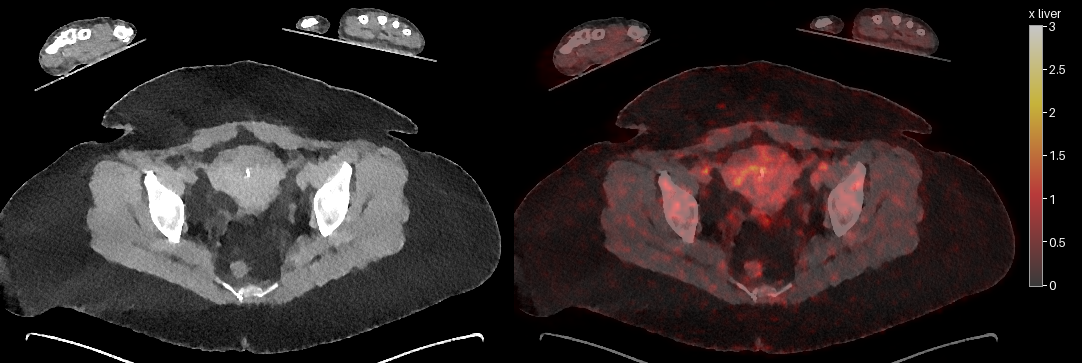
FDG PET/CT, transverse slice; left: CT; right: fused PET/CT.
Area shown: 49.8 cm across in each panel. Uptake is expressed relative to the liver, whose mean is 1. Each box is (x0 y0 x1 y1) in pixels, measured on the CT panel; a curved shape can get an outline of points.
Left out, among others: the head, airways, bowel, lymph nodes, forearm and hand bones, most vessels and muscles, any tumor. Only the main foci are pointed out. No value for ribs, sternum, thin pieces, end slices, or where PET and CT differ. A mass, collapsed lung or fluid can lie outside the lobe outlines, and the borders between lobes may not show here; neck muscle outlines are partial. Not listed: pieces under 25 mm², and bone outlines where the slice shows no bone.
Pelvis.
[{"structure": "left external iliac artery", "location": "(306 160 313 169)"}, {"structure": "right external iliac artery", "location": "(178 165 185 172)"}, {"structure": "left external iliac vein", "location": "(297 168 308 187)"}, {"structure": "right external iliac vein", "location": "(184 170 196 182)"}, {"structure": "left gluteus maximus", "location": "outline 401,216 402,239 390,252 329,279 305,295 275,298 275,291 294,274 343,246 376,233", "uptake": "mean uptake 0.2 times the liver's"}, {"structure": "right gluteus maximus", "location": "outline 97,231 113,234 141,250 200,271 222,288 225,299 214,301 107,256 95,242", "uptake": "mean uptake 0.2 times the liver's"}, {"structure": "left gluteus medius", "location": "(346 157 402 239)", "uptake": "mean uptake 0.3 times the liver's"}, {"structure": "right gluteus medius", "location": "(92 173 139 241)", "uptake": "mean uptake 0.3 times the liver's"}, {"structure": "left gluteus minimus", "location": "(346 162 368 224)", "uptake": "mean uptake 0.2 times the liver's"}, {"structure": "right gluteus minimus", "location": "(123 173 156 230)", "uptake": "mean uptake 0.2 times the liver's"}, {"structure": "left iliopsoas", "location": "(308 143 357 185)", "uptake": "mean uptake 0.2 times the liver's"}, {"structure": "right iliopsoas", "location": "(135 156 183 192)", "uptake": "mean uptake 0.1 times the liver's"}, {"structure": "left ilium and acetabulum", "location": "(313 162 350 237)", "uptake": "mean uptake 0.5 times the liver's"}, {"structure": "right ilium and acetabulum", "location": "(144 172 183 243)", "uptake": "mean uptake 0.5 times the liver's"}, {"structure": "sacrum", "location": "(226 285 275 297)"}]